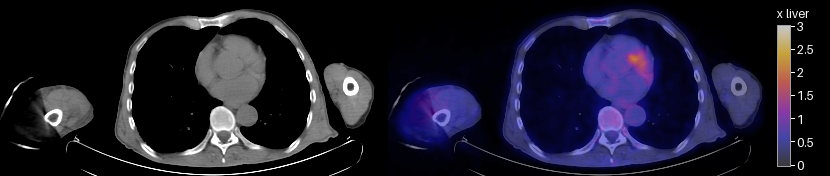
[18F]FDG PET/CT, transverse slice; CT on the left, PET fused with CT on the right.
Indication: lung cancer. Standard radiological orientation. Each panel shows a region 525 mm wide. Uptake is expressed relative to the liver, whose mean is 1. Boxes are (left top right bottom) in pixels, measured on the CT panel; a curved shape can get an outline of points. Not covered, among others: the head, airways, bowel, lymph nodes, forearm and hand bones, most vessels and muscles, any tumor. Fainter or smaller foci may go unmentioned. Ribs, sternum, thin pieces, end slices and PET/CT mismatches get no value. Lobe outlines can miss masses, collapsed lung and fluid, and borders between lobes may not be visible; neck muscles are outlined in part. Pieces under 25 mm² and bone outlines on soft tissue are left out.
The slice passes through the chest.
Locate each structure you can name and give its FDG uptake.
The left lower lobe is at (241 60 309 148), mean uptake 0.2 times the liver's. Right lower lobe (132 83 221 151): mean uptake 0.2 times the liver's. Right middle lobe (134 27 214 88): mean uptake 0.2 times the liver's. Left upper lobe, outline 250,18 266,22 274,27 289,41 300,59 289,62 275,78 266,82 267,56 263,47 247,35 220,32 226,26, mean uptake 0.2 times the liver's. The right upper lobe is at (203 26 218 32). Myocardium, (240 51 264 76), peak uptake 2.1 times the liver's mean. Left atrium, (212 74 255 101), mean uptake 0.7 times the liver's. The right atrium is at (195 47 214 85), mean uptake 0.7 times the liver's. Right ventricle (222 35 252 56): mean uptake 0.7 times the liver's. Aorta (236 105 257 126) and (215 57 235 77): mean uptake 0.7 times the liver's. Left deep back muscles (227 146 263 161): mean uptake 0.4 times the liver's. The right deep back muscles are at (193 147 220 163), mean uptake 0.5 times the liver's. Left humerus, (343 77 358 95), mean uptake 0.2 times the liver's. Right humerus (45 109 61 125): mean uptake 0.6 times the liver's. Sternum: (198 17 223 27). The vertebrae (parts of two levels) are at (210 106 233 141) and (228 133 236 140) and (211 140 237 152), mean uptake 0.9 times the liver's. Right ribs at (137 40 145 49) and (130 62 134 74) and (129 82 133 93) and (127 99 131 110) and (129 117 134 129) and outline 210,129 211,136 202,149 194,153 183,154 185,151 192,149 201,143 207,136 and (141 144 155 156). Left ribs at (275 26 286 37) and (297 49 303 60) and (306 71 311 82) and (310 90 314 102) and (307 112 311 126) and (235 128 260 148) and (286 139 299 151).